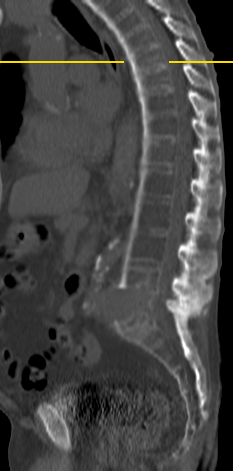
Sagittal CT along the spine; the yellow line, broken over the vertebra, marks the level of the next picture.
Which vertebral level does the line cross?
The line crosses the T8 vertebral body.
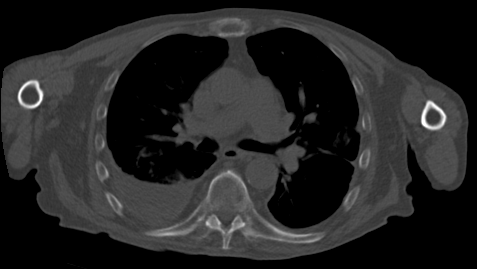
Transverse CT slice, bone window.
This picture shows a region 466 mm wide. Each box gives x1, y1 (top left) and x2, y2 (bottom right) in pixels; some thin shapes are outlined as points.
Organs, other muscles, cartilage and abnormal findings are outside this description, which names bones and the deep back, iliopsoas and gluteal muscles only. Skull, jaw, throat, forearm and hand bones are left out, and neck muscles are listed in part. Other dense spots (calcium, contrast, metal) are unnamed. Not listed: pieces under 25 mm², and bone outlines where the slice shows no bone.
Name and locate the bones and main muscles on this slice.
T8 vertebra at x1=206 y1=171 x2=250 y2=210 and x1=212 y1=226 x2=234 y2=248. Part of T9: x1=232 y1=215 x2=257 y2=238 and x1=197 y1=214 x2=220 y2=234. Left 3rd rib: x1=289 y1=23 x2=307 y2=31. Left 4th rib: x1=331 y1=46 x2=345 y2=59. Left 5th rib: x1=352 y1=78 x2=362 y2=93. The left 6th rib is at x1=363 y1=114 x2=370 y2=130. Left 7th rib: x1=358 y1=149 x2=370 y2=168. Left 8th rib at x1=343 y1=186 x2=359 y2=210. Left 9th rib: outline 257,214 283,232 323,233 319,239 310,242 265,237 258,227. Right 3rd rib at x1=143 y1=31 x2=170 y2=47. Right 4th rib at x1=104 y1=72 x2=117 y2=90. Right 5th rib: x1=97 y1=106 x2=105 y2=119. Right 6th rib at x1=95 y1=135 x2=103 y2=151. Right 7th rib at x1=97 y1=162 x2=108 y2=182. Right 8th rib: x1=106 y1=192 x2=122 y2=214. Right 9th rib at outline 199,206 202,212 190,219 190,231 177,235 146,233 169,228 185,220. Sternum: x1=213 y1=18 x2=247 y2=36. Left humerus at x1=420 y1=100 x2=446 y2=130. Right humerus at x1=17 y1=79 x2=43 y2=109. Left deep back muscles at x1=232 y1=235 x2=268 y2=250. Right deep back muscles at x1=186 y1=234 x2=220 y2=248.